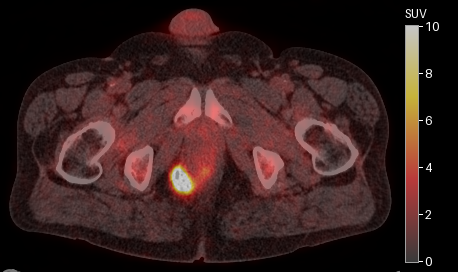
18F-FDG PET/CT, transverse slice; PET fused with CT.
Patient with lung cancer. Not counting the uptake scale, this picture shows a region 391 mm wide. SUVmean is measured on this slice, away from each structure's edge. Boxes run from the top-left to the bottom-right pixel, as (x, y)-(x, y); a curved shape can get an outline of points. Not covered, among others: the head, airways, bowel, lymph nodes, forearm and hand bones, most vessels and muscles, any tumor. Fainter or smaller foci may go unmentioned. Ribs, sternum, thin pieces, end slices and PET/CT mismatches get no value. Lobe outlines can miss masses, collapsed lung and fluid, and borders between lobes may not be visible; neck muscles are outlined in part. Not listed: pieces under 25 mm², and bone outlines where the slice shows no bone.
Pelvic level.
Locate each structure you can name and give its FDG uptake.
Outlined structures:
Left gluteus maximus: (224, 181)-(367, 239); mean SUV 0.7
Right gluteus maximus: (37, 184)-(183, 240); mean SUV 0.7
Left iliopsoas muscle: (293, 87)-(320, 113); mean SUV 1.0
Right iliopsoas muscle: (85, 89)-(110, 113); mean SUV 1.1
Left ischium: (253, 146)-(283, 188); mean SUV 2.4
Left pubis: (205, 89)-(232, 130); mean SUV 2.4
Right ischium: (124, 146)-(152, 190); mean SUV 2.3
Right pubis: (174, 89)-(200, 125); mean SUV 2.3
Left femur: (294, 117)-(357, 175); mean SUV 0.9
Right femur: (56, 119)-(115, 183); mean SUV 0.9
Further areas of uptake in the abdomen or pelvis: (169, 164)-(199, 195) and (200, 167)-(209, 177); highest among them: peak above the display maximum of SUV 10.